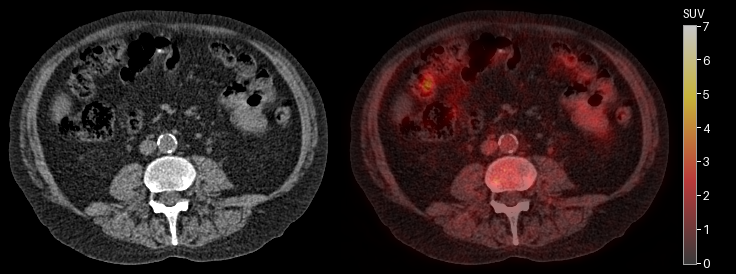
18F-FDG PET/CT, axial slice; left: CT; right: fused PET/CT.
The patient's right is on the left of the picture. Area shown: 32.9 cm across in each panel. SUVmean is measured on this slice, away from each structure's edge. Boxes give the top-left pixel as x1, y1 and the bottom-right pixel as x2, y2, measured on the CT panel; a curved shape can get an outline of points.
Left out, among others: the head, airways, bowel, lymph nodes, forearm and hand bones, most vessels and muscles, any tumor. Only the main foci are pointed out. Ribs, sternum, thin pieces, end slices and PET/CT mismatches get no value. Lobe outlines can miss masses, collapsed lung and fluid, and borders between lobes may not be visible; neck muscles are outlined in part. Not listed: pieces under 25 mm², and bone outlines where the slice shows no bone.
Abdomen.
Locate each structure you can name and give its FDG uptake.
[{"structure": "liver", "location": "x1=52 y1=96 x2=69 y2=121"}, {"structure": "aorta", "location": "x1=156 y1=133 x2=177 y2=152", "uptake": "SUVmean about 1.7"}, {"structure": "inferior vena cava", "location": "x1=140 y1=139 x2=155 y2=154"}, {"structure": "left deep back muscles", "location": "x1=181 y1=205 x2=242 y2=244", "uptake": "SUVmean about 0.8"}, {"structure": "right deep back muscles", "location": "x1=103 y1=216 x2=168 y2=246", "uptake": "SUVmean about 0.8"}, {"structure": "left psoas", "location": "x1=195 y1=158 x2=226 y2=192", "uptake": "SUVmean about 1.0"}, {"structure": "right psoas", "location": "x1=112 y1=164 x2=142 y2=200", "uptake": "SUVmean about 1.1"}, {"structure": "vertebra", "location": "x1=144 y1=156 x2=195 y2=191 and outline 150,201 166,207 186,202 186,209 181,209 175,218 175,244 172,243 169,219 163,212 155,212", "uptake": "SUVmean about 2.1"}]